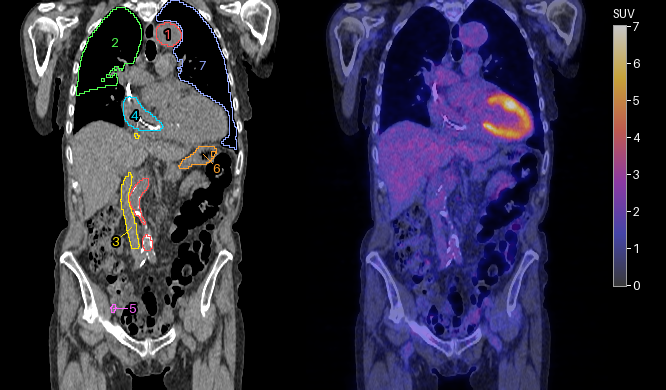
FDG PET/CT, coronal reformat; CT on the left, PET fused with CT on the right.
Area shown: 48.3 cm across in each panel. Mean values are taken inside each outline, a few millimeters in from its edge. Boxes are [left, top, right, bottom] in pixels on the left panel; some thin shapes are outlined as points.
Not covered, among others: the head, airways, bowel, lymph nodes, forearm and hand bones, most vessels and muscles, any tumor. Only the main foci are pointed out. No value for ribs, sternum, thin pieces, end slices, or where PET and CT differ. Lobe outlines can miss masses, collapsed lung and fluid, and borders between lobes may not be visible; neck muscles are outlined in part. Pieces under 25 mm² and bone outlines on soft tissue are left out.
The plane lies in the middle of the trunk.
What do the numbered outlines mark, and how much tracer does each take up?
1: aorta, SUVmean about 1.9
2: right upper lobe, SUVmean about 0.5
3: inferior vena cava, SUVmean about 1.7
4: right atrium, SUVmean about 1.9
5: right external iliac or femoral vein
6: stomach, SUVmean about 1.3
7: left upper lobe, SUVmean about 0.5
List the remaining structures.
Liver: [72, 122, 187, 218]; SUVmean about 2.1
Right lower lobe: outline 91,112 106,114 114,123 104,121 103,119 93,119 74,130 76,122
Right middle lobe: [74, 84, 123, 128]; SUVmean about 0.7
Pancreas: [165, 163, 181, 181]; SUVmean about 1.5
Myocardium: outline 188,92 197,92 209,97 222,109 226,116 227,128 221,138 217,140 188,140 165,125 165,122 169,122 184,131 205,135 206,137 213,137 221,130 220,116 214,107 200,98 182,98; SUVmean about 3.4
Left atrium: [143, 84, 179, 104]; SUVmean about 2.0
Left ventricle: [165, 99, 220, 136]; SUVmean about 3.4
Right ventricle: [162, 127, 187, 140]
Left common iliac artery: [147, 249, 155, 261]
Left iliac artery: [179, 298, 185, 306]
Left femoral artery: [189, 337, 194, 344]
Right common iliac artery: [134, 251, 146, 267]; SUVmean about 1.9
Right iliac artery: [110, 296, 115, 303]
Left femoral vein: [181, 330, 189, 342]
Left external iliac or femoral vein: [179, 307, 183, 320]
Pulmonary artery: [129, 67, 152, 83] and [156, 56, 170, 76]; SUVmean about 2.1
Left gluteus medius: [224, 270, 230, 303]
Right gluteus medius: [59, 279, 69, 318]; SUVmean about 0.8
Left gluteus minimus: [214, 272, 225, 308]; SUVmean about 0.8
Right gluteus minimus: [68, 270, 79, 320]; SUVmean about 0.8
Left iliopsoas: [184, 279, 211, 340]; SUVmean about 1.1
Right iliopsoas: [87, 277, 108, 318] and [83, 328, 101, 344]; SUVmean about 0.9
Left ilium: outline 222,249 226,249 231,258 220,266 214,277 214,286 211,289 208,306 205,310 201,310 200,302 204,285 215,265 218,253; SUVmean about 1.2
Left pubic bone: [148, 328, 174, 355]; SUVmean about 1.3
Right ilium and acetabulum: outline 64,251 70,251 73,260 89,285 96,309 96,316 93,320 88,320 84,314 85,304 78,277 70,267 60,261; SUVmean about 1.2
Right pubic bone: outline 104,322 109,322 112,326 120,326 127,336 137,341 146,341 146,353 142,357 137,351 123,344 107,329; SUVmean about 1.6
Right clavicle: [59, 6, 61, 10]
Left humerus: [240, 0, 270, 44]; SUVmean about 0.3
Right humerus: [29, 15, 58, 76]; SUVmean about 0.5
Left scapula: [220, 0, 240, 14]; SUVmean about 0.7
Right scapula: [56, 15, 76, 36] and [39, 2, 53, 14]; SUVmean about 0.7
Vertebra: [137, 4, 156, 20]; SUVmean about 1.5
Right ribs: [124, 2, 132, 6] and [88, 21, 99, 33] and [80, 41, 85, 50] and [74, 64, 77, 72] and [71, 86, 75, 95] and [69, 105, 73, 115] and [66, 122, 71, 132] and [67, 146, 72, 162] and [73, 182, 76, 186]
Left ribs: [157, 0, 165, 8] and [198, 11, 209, 21] and [214, 30, 219, 38] and [222, 49, 227, 59] and [228, 75, 231, 85] and [232, 99, 236, 110] and [237, 122, 241, 132] and [236, 152, 242, 170]